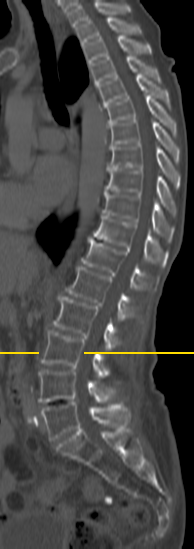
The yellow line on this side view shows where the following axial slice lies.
The line runs through the body of L3.
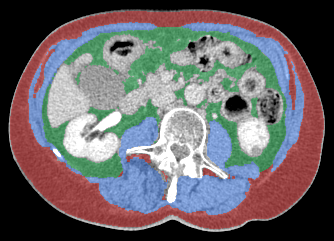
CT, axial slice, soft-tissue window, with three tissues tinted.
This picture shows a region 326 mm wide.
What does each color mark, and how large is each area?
Blue: skeletal muscle, 116 cm²
Red: subcutaneous fat, 155 cm²
Green: visceral fat, 88 cm²